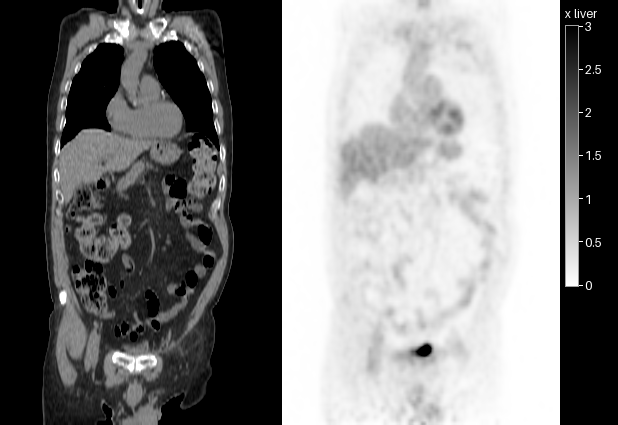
PET/CT with FDG, coronal view; CT on the left, PET in inverted gray scale on the right.
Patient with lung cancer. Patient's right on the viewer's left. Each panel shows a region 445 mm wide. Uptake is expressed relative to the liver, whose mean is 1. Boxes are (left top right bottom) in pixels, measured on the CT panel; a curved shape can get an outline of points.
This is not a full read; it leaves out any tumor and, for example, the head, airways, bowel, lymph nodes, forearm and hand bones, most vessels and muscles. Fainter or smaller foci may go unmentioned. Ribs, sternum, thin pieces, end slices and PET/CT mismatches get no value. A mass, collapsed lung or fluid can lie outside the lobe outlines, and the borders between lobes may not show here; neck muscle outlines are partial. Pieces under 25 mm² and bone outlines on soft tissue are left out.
The plane lies in the middle of the trunk.
Urinary bladder: (127 350 145 355). Liver (59 128 156 202): here 1.0 times the whole liver's mean. Left lower lobe, (186 116 218 146), mean uptake 0.2 times the liver's. Right lower lobe (61 112 110 146): mean uptake 0.3 times the liver's. The right middle lobe is at (66 78 117 118), mean uptake 0.2 times the liver's. Left upper lobe, (154 41 212 124), mean uptake 0.2 times the liver's. The right upper lobe is at (76 44 123 86), mean uptake 0.2 times the liver's. Pancreas (116 162 151 190): mean uptake 0.6 times the liver's. The stomach is at (150 141 180 165), mean uptake 0.8 times the liver's. Myocardium, (146 100 183 140), mean uptake 1.1 times the liver's. The right atrium is at (105 91 129 133), mean uptake 0.8 times the liver's. Left ventricle, (154 106 178 133), mean uptake 1.1 times the liver's. Right ventricle, (124 106 153 140), mean uptake 0.8 times the liver's. The aorta is at (120 47 147 102), mean uptake 0.7 times the liver's. Right external iliac or femoral artery: (85 328 96 368). Right external iliac or femoral vein: (92 337 98 365). Main pulmonary artery (140 75 159 105): mean uptake 0.8 times the liver's. The right iliopsoas is at (64 309 87 358), mean uptake 0.3 times the liver's. The left pubic bone is at (135 356 156 371), mean uptake 0.9 times the liver's. The right pubic bone is at (113 353 134 371), mean uptake 0.8 times the liver's. Right ilium at (60 291 66 302). Left clavicle (150 19 165 36): mean uptake 0.5 times the liver's. The right clavicle is at (114 22 128 36), mean uptake 0.7 times the liver's. The right ribs are at (89 47 95 52) and (75 66 79 71) and (65 81 71 90) and (61 100 66 108) and (61 116 65 130) and (56 141 59 155) and (55 169 58 180) and (56 191 62 199). Left ribs: (184 44 189 49) and (198 62 202 71) and (207 81 213 90) and (212 103 217 111) and (214 122 219 133) and (219 147 224 161) and (219 178 224 190) and (217 200 219 205).